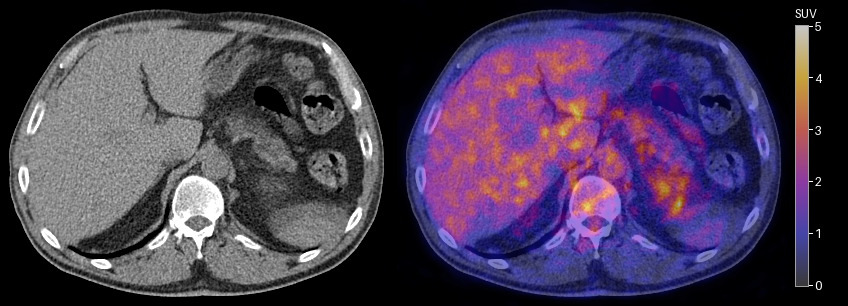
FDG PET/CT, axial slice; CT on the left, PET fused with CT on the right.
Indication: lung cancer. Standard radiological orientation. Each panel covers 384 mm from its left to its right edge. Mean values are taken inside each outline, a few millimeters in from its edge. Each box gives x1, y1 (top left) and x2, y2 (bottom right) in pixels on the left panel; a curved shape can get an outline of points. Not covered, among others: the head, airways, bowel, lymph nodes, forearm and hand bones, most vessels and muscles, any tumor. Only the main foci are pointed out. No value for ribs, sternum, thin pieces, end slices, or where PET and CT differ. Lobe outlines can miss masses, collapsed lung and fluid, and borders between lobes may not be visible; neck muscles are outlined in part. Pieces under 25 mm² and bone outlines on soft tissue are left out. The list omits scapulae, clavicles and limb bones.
Abdominal level.
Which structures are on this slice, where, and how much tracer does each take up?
[{"structure": "right adrenal gland", "location": "x1=152 y1=162 x2=171 y2=186"}, {"structure": "left kidney", "location": "x1=261 y1=179 x2=285 y2=192"}, {"structure": "liver", "location": "x1=29 y1=28 x2=233 y2=243", "uptake": "SUVmean about 2.2"}, {"structure": "right lower lobe", "location": "x1=137 y1=239 x2=146 y2=246"}, {"structure": "pancreas", "location": "outline 232,116 243,116 247,124 256,122 271,136 282,139 296,161 294,171 274,164 274,158 253,138 232,134 227,123 227,118", "uptake": "SUVmean about 1.5, below the liver"}, {"structure": "spleen", "location": "x1=274 y1=202 x2=345 y2=246", "uptake": "SUVmean about 1.2, below the liver"}, {"structure": "stomach", "location": "x1=203 y1=42 x2=259 y2=95", "uptake": "SUVmean about 1.0, below the liver"}, {"structure": "aorta", "location": "x1=201 y1=152 x2=228 y2=178", "uptake": "SUVmean about 2.6, above the liver"}, {"structure": "inferior vena cava", "location": "x1=161 y1=145 x2=183 y2=161", "uptake": "SUVmean about 2.0, similar to the liver"}, {"structure": "portal and splenic vein", "location": "x1=143 y1=110 x2=156 y2=124 and x1=257 y1=150 x2=274 y2=163"}, {"structure": "left deep back muscles", "location": "x1=204 y1=239 x2=285 y2=280", "uptake": "SUVmean about 0.8"}, {"structure": "right deep back muscles", "location": "x1=120 y1=241 x2=193 y2=280", "uptake": "SUVmean about 0.8"}, {"structure": "vertebra", "location": "x1=172 y1=176 x2=223 y2=258", "uptake": "SUVmean about 2.4"}, {"structure": "right ribs", "location": "x1=27 y1=102 x2=43 y2=132 and x1=18 y1=165 x2=28 y2=191 and x1=147 y1=220 x2=174 y2=248 and x1=41 y1=228 x2=59 y2=246 and x1=90 y1=259 x2=109 y2=268"}, {"structure": "left ribs", "location": "x1=360 y1=132 x2=371 y2=155 and x1=346 y1=207 x2=360 y2=231 and x1=235 y1=235 x2=260 y2=249 and x1=300 y1=249 x2=319 y2=260"}]
There is also increased uptake at x1=279 y1=199 x2=283 y2=207 (peak over SUV 5, where the scale ends).